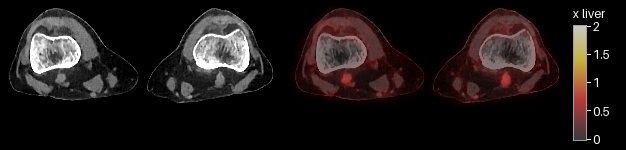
[18F]FDG PET/CT, transverse slice; left: CT; right: fused PET/CT.
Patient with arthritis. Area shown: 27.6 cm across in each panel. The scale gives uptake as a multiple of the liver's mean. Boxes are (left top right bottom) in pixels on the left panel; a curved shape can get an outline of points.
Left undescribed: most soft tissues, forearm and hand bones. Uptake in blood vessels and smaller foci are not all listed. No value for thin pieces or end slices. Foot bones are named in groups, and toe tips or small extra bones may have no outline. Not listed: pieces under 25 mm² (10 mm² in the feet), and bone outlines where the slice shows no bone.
Level of the knees.
On this slice:
Left femur: (192 28 249 71); mean uptake 0.1 times the liver's
Right femur: (29 32 80 73); mean uptake 0.1 times the liver's